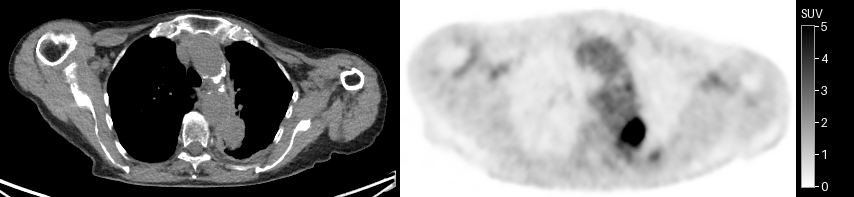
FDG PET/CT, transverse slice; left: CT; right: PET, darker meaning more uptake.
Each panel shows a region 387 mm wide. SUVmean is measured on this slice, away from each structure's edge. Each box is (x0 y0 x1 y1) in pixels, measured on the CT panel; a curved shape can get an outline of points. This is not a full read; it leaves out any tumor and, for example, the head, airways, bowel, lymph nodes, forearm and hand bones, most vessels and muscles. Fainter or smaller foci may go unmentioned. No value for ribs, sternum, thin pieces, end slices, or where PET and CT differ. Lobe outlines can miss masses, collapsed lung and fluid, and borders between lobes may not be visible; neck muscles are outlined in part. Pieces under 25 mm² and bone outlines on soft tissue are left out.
Chest.
[{"structure": "left lower lobe", "location": "(226 149 234 155)"}, {"structure": "right lower lobe", "location": "outline 179,121 174,149 168,157 141,160 127,151 140,147 144,152 157,153 163,145 164,133"}, {"structure": "left upper lobe", "location": "(226 43 291 158)", "uptake": "SUVmean 0.6"}, {"structure": "right upper lobe", "location": "(107 38 194 152)", "uptake": "SUVmean 0.6"}, {"structure": "aorta", "location": "(203 92 243 145) and (193 41 223 78)", "uptake": "SUVmean 2.7 outside the focus"}, {"structure": "left deep back muscles", "location": "(199 162 222 176)", "uptake": "SUVmean 1.5"}, {"structure": "right deep back muscles", "location": "(167 161 191 175)", "uptake": "SUVmean 1.4"}, {"structure": "left clavicle", "location": "(221 33 225 39)"}, {"structure": "left humerus", "location": "(341 68 363 89)", "uptake": "SUVmean 0.5"}, {"structure": "right humerus", "location": "(36 32 75 65)", "uptake": "SUVmean 0.7"}, {"structure": "left scapula", "location": "outline 305,118 309,118 309,125 295,135 283,157 273,166 256,171 257,166 265,167 272,164 284,153 295,128"}, {"structure": "right scapula", "location": "outline 73,63 77,83 91,103 98,136 113,160 127,166 127,171 109,158 95,131 92,115 75,98 65,75 65,69"}, {"structure": "sternum", "location": "(178 15 228 34)"}, {"structure": "vertebrae (parts of two levels)", "location": "(188 113 201 117) and (183 117 208 146) and (178 152 209 167)", "uptake": "SUVmean 1.8"}, {"structure": "right ribs", "location": "(149 28 159 37) and (112 51 123 69) and (104 94 108 105) and (107 116 112 128) and (117 143 127 158)"}, {"structure": "left ribs", "location": "(243 32 257 46) and (279 65 289 79) and (292 93 297 101) and (285 108 291 118) and (274 130 281 143)"}]
There is a focus of increased uptake in the aorta (peak above SUV 5, the top of the scale), at (222 118 243 145).